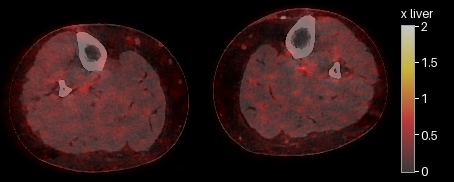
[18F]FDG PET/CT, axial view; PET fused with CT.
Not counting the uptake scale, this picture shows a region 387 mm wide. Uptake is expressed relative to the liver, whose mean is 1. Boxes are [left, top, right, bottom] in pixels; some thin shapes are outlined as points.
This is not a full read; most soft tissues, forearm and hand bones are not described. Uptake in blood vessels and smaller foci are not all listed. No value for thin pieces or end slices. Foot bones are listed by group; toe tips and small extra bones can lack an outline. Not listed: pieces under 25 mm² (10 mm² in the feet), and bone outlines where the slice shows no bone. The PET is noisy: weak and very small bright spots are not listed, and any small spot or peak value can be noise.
Lower legs.
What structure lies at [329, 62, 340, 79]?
Left fibula.
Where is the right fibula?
At [58, 80, 70, 97].
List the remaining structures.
Left tibia: [286, 15, 315, 59]; mean uptake 0.1 times the liver's
Right tibia: [77, 31, 106, 71]; mean uptake 0.2 times the liver's